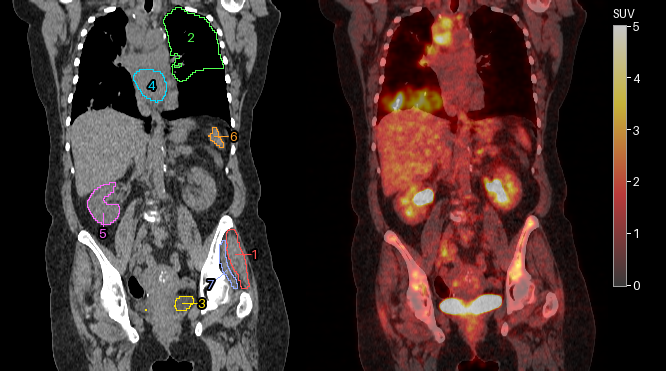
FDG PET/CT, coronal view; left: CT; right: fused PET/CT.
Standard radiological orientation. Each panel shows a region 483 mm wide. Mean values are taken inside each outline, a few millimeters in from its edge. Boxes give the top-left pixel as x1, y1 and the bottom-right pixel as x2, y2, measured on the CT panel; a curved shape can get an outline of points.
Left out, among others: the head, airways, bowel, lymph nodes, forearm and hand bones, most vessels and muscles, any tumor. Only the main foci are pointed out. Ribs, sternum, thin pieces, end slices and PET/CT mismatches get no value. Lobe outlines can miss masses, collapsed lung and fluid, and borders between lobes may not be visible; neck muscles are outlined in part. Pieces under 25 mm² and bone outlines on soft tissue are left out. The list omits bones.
The plane lies in the middle of the trunk.
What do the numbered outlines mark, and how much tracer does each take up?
1: left gluteus medius, SUVmean 0.8
2: left upper lobe, SUVmean 0.3
3: urinary bladder, peak above SUV 5, the top of the scale
4: left atrium, SUVmean 1.2
5: right kidney, SUVmean 2.4
6: spleen, SUVmean 1.7
7: left gluteus minimus, SUVmean 0.8
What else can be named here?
Left adrenal gland: x1=168 y1=148 x2=178 y2=164
Left kidney: x1=185 y1=167 x2=215 y2=209; SUVmean 2.5
Liver: x1=70 y1=109 x2=136 y2=196 and x1=144 y1=133 x2=146 y2=140; SUVmean 2.1
Left lower lobe: x1=163 y1=69 x2=229 y2=123; SUVmean 0.4
Right lower lobe: x1=72 y1=60 x2=129 y2=102 and x1=131 y1=111 x2=138 y2=115 and x1=70 y1=118 x2=73 y2=121; SUVmean 0.6
Right middle lobe: x1=81 y1=49 x2=124 y2=72; SUVmean 0.6
Right upper lobe: x1=83 y1=9 x2=127 y2=53; SUVmean 0.5
Pancreas: x1=175 y1=144 x2=192 y2=155; SUVmean 1.6
Stomach: x1=169 y1=118 x2=194 y2=141; SUVmean 1.9
Left thyroid lobe: x1=152 y1=0 x2=160 y2=12; SUVmean 0.7
Right thyroid lobe: x1=138 y1=0 x2=143 y2=8
Myocardium: x1=161 y1=84 x2=178 y2=110
Right atrium: x1=136 y1=92 x2=141 y2=100
Aorta: x1=150 y1=126 x2=164 y2=198 and x1=145 y1=30 x2=162 y2=46; SUVmean 1.4
Left iliac artery: x1=175 y1=242 x2=184 y2=248
Left common iliac vein: x1=152 y1=225 x2=164 y2=246
Left iliac vein: x1=187 y1=259 x2=192 y2=269
Right iliac vein: outline 142,223 145,223 146,228 143,234 143,237 141,238 141,241 138,248 135,249 135,259 134,260 134,263 132,267 130,267 130,259 133,253 135,252 135,247 134,246 135,238 137,235 138,230 140,227 142,226; SUVmean 1.6
Inferior vena cava: x1=133 y1=118 x2=147 y2=181 and x1=136 y1=99 x2=149 y2=115; SUVmean 1.6
Pulmonary artery: x1=128 y1=49 x2=167 y2=66; SUVmean 1.4
Left gluteus maximus: x1=244 y1=335 x2=250 y2=346
Right gluteus maximus: x1=76 y1=317 x2=98 y2=364; SUVmean 0.7
Right gluteus medius: x1=72 y1=244 x2=91 y2=308; SUVmean 0.8
Right gluteus minimus: x1=88 y1=249 x2=101 y2=304; SUVmean 0.8
Left iliopsoas: x1=177 y1=206 x2=218 y2=267; SUVmean 0.9
Right iliopsoas: x1=97 y1=202 x2=136 y2=271; SUVmean 0.8
On PET there is increased uptake at x1=133 y1=294 x2=195 y2=314, in or next to the urinary bladder (peak above SUV 5, the top of the scale). Increased uptake in or close to the left kidney lies at x1=180 y1=180 x2=201 y2=201; peak above SUV 5, the top of the scale. Increased uptake in or close to the right kidney lies at x1=97 y1=200 x2=100 y2=201, x1=101 y1=212 x2=104 y2=214 and x1=107 y1=189 x2=126 y2=205; highest among them: peak above SUV 5, the top of the scale.
There is a focus of increased uptake in the right lung field, in or next to the right lower lobe (peak above SUV 5, the top of the scale), at x1=81 y1=92 x2=98 y2=110. There is a focus of increased uptake in the chest, right of the midline (peak above SUV 5, the top of the scale), at x1=127 y1=19 x2=144 y2=44. A focus of increased uptake lies in the right lung field, at x1=104 y1=90 x2=124 y2=106; peak SUV 4.5 in this picture. There is a focus of increased uptake in the right lung field (peak SUV 3.5 in this picture), at x1=125 y1=94 x2=132 y2=104. Focal uptake in the chest, right of the midline, next to the right upper lobe, at x1=120 y1=47 x2=128 y2=51: peak SUV 3.2 in this picture. A focus of increased uptake lies in the chest, right of the midline, next to the right middle lobe, at x1=114 y1=60 x2=119 y2=63; peak SUV 3.1 in this picture.